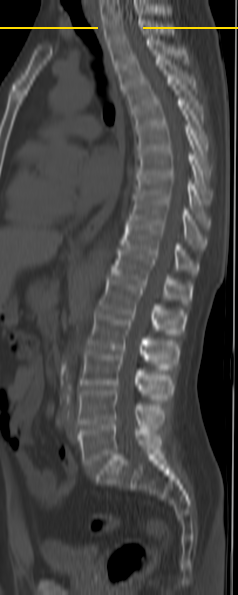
The yellow line on this side view shows where the following axial slice lies.
The slice is at T2.
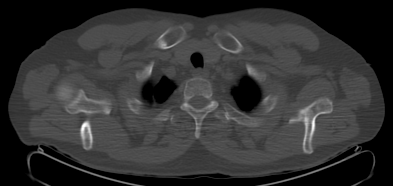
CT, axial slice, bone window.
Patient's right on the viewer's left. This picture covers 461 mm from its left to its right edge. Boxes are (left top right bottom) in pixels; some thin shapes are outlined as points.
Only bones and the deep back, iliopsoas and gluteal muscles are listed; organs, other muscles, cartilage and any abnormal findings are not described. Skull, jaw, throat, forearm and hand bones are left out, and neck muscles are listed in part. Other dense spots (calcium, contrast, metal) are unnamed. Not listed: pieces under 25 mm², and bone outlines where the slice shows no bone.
T2 vertebra at (184 78 212 101) and outline 184,103 195,109 204,108 210,104 214,106 217,103 217,106 202,119 197,137 195,136 194,118 180,107. Part of T3 at (215 111 227 121) and (170 115 174 120). Left 1st rib at (246 65 264 80). The left 2nd rib is at (262 95 276 111). Left 3rd rib: (224 104 256 125). Right 1st rib: (136 63 152 80). Right 2nd rib: (127 99 141 113). The right 3rd rib is at (157 109 170 120). Left clavicle: (216 32 242 52). The right clavicle is at (155 28 184 48). Right humerus at (58 85 75 101). The left scapula is at outline 324,97 331,101 332,110 316,117 312,150 304,152 304,127 299,122 289,122 298,110. The right scapula is at outline 76,89 81,89 88,98 110,101 107,114 95,113 90,117 93,140 88,149 83,146 80,135 81,125 86,117 82,113 70,113 64,107 63,102 70,99. Left deep back muscles: (203 117 230 143). The right deep back muscles are at (167 114 193 141).